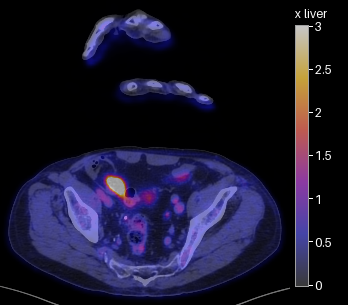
18F-FDG PET/CT, transverse slice; fused image.
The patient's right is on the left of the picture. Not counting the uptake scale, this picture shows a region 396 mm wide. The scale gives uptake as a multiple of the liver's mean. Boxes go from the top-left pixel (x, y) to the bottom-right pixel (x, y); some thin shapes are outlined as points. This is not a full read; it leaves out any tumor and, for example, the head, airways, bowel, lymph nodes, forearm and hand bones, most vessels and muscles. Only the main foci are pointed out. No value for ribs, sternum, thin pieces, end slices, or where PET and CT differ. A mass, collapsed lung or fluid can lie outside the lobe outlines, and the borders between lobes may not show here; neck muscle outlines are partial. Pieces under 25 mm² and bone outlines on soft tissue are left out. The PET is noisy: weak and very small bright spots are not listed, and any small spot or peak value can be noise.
Pelvis.
The left iliac artery is at (172, 195) to (177, 202). Right iliac artery: (97, 189) to (104, 196). Left iliac vein: (174, 203) to (184, 213). Right iliac vein at (102, 195) to (112, 207). The left paraspinal muscles are at (156, 278) to (165, 285). The right paraspinal muscles are at (127, 280) to (132, 283). Left gluteus maximus, outline (236, 242) (242, 242) (243, 248) (234, 258) (190, 281) (176, 282) (177, 276) (203, 257), about 0.3 x liver. Right gluteus maximus outline (33, 234) (61, 243) (104, 265) (115, 275) (117, 282) (107, 283) (43, 253) (33, 243): about 0.3 x liver. The left gluteus medius is at outline (249, 195) (255, 195) (260, 206) (259, 215) (250, 231) (243, 236) (224, 241) (210, 250) (199, 252) (202, 244) (211, 234) (237, 214) (243, 201), about 0.5 x liver. The right gluteus medius is at (30, 196) to (71, 241) and (76, 244) to (88, 251), about 0.5 x liver. The left gluteus minimus is at outline (238, 191) (245, 192) (248, 196) (241, 201) (225, 224) (209, 232) (212, 227) (222, 221) (230, 198), about 0.3 x liver. The right gluteus minimus is at outline (51, 191) (57, 191) (66, 217) (82, 237) (67, 230) (56, 215) (49, 196), about 0.4 x liver. Left iliopsoas muscle, (187, 176) to (232, 214), about 0.5 x liver. The right iliopsoas muscle is at outline (65, 174) (74, 177) (97, 194) (99, 199) (97, 209) (90, 207) (71, 186) (59, 181) (60, 176), about 0.6 x liver. Left iliac bone outline (231, 186) (235, 186) (236, 190) (225, 203) (222, 216) (202, 234) (189, 261) (181, 268) (178, 254) (186, 241) (190, 221) (206, 210) (222, 189): about 0.6 x liver. Right iliac bone, (64, 187) to (97, 242) and (105, 253) to (107, 261), about 0.6 x liver. Sacrum (109, 255) to (178, 285): about 0.4 x liver.
There is increased uptake at (106, 176) to (125, 196) (peak above the display maximum of 3 x liver).